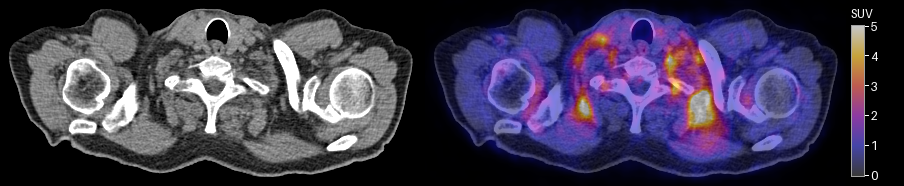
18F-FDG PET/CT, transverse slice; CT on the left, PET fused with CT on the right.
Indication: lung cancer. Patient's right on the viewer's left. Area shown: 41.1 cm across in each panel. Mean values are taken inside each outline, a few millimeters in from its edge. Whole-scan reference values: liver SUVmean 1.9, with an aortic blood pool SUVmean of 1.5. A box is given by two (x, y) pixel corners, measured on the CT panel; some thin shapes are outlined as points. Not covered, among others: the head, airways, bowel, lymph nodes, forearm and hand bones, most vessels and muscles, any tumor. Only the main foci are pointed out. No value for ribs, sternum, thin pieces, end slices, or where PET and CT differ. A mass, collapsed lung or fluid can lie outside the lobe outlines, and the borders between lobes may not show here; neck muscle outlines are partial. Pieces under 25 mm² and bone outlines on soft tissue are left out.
The slice passes through the lower neck.
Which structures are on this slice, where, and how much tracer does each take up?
| Structure | Location | Uptake |
|---|---|---|
| left lobe of the thyroid | (227, 23)-(242, 53) | mean SUV 1.7, similar to the liver |
| right lobe of the thyroid | (193, 20)-(208, 46) | mean SUV 1.5, below the liver |
| left paraspinal muscles (part) | (218, 102)-(245, 130) | mean SUV 1.0 |
| right paraspinal muscles (part) | (175, 96)-(203, 126) | mean SUV 0.8 |
| left clavicle | (273, 39)-(299, 111) | mean SUV 1.2 |
| right clavicle | (103, 84)-(137, 131) | mean SUV 1.1 |
| left humerus | (329, 68)-(374, 119) | mean SUV 0.6 |
| right humerus | (63, 58)-(110, 115) | mean SUV 0.8 |
| left scapula | (300, 79)-(344, 122) and (328, 135)-(356, 150) | mean SUV 1.1 |
| right scapula | (70, 118)-(95, 133) | mean SUV 0.8 |
| vertebrae (parts of two levels) | (194, 56)-(229, 75) and outline (227, 74) (231, 74) (232, 81) (245, 87) (249, 93) (236, 93) (221, 103) (215, 110) (214, 132) (207, 132) (209, 110) (203, 97) (192, 90) (175, 92) (170, 88) (176, 80) (197, 79) (207, 94) (217, 96) (226, 86) (221, 77) | mean SUV 1.7 |
| right rib | (165, 76)-(179, 87) | - |
| left rib | (244, 78)-(268, 93) | - |
An area of increased uptake lies in the lower neck, left of the midline, next to the left clavicle, covering (261, 74)-(295, 135); peak above the display maximum of SUV 5. There is a focus of increased uptake in the lower neck, far right of the midline (peak above the display maximum of SUV 5), at (147, 87)-(167, 122). There is a focus of increased uptake in the lower neck, left of the midline, next to the left clavicle (peak above the display maximum of SUV 5), at (238, 40)-(279, 79). There is a focus of increased uptake in the lower neck, far right of the midline (SUV up to 4.4 here), at (148, 33)-(184, 66). A focus of increased uptake lies in the lower neck, left of the midline, next to a left rib and the spine, at (245, 82)-(255, 97); SUV up to 4.3 here. Focal uptake in the lower neck, right of the midline, beside the spine, at (183, 49)-(191, 64): SUV up to 3.4 here. Uptake next to a vertebra can come from degenerative change or muscle, though infection, inflammation or a tumor can look alike.